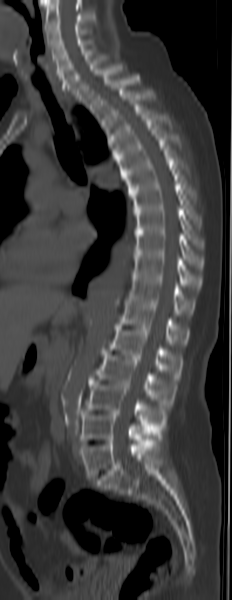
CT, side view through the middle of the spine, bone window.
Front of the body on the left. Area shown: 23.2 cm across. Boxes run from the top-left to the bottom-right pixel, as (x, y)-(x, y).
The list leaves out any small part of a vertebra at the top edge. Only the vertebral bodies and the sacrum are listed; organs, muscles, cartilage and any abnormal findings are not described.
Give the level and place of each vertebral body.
The C2 vertebra is at (45, 0)-(60, 29) (cut by the top edge). C3: (47, 30)-(61, 44). The C4 vertebra is at (52, 45)-(65, 59). The C5 vertebra is at (56, 60)-(67, 69). The C6 vertebra is at (61, 68)-(76, 84). C7 at (71, 80)-(85, 94). T1 at (82, 90)-(97, 105). The T2 vertebra is at (95, 103)-(113, 119). T3: (105, 118)-(126, 136). T4: (112, 134)-(140, 154). T5 at (117, 150)-(148, 171). The T6 vertebra is at (127, 165)-(156, 189). T7 at (134, 190)-(162, 209). The T8 vertebra is at (137, 213)-(164, 229). The T9 vertebra is at (136, 234)-(164, 254). T10 at (135, 255)-(163, 279). T11: (130, 283)-(158, 304). T12: (122, 305)-(152, 329). L1 at (112, 330)-(145, 359). L2 at (101, 355)-(135, 384). The L3 vertebra is at (88, 385)-(123, 410). L4: (82, 415)-(114, 439). The L5 vertebra is at (81, 445)-(113, 474). The sacrum and coccyx are at (96, 460)-(195, 574).